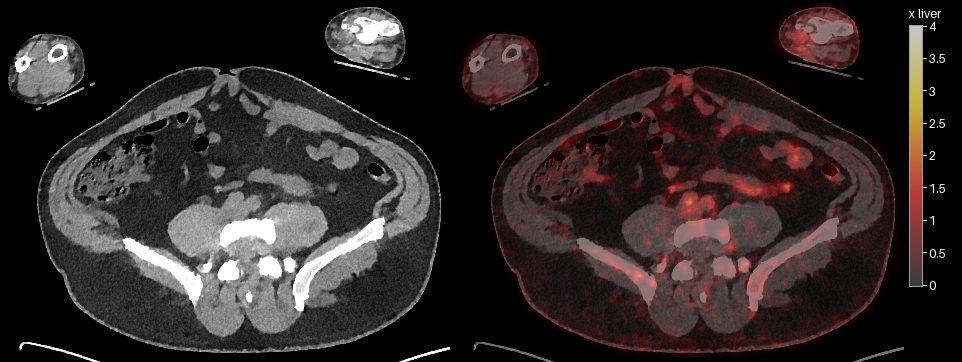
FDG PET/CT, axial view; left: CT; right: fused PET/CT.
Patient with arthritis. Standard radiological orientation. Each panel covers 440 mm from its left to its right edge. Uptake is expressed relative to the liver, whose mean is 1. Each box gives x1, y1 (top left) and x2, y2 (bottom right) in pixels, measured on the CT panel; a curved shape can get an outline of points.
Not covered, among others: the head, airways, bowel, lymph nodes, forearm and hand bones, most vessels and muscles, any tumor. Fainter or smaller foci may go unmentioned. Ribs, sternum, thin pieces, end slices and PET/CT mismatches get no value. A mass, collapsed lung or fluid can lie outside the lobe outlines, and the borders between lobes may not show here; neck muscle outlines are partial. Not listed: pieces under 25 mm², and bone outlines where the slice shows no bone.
Lower abdomen, at the iliac crests.
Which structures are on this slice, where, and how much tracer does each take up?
[{"structure": "left common iliac artery", "location": "x1=245 y1=195 x2=261 y2=209"}, {"structure": "right common iliac artery", "location": "x1=226 y1=192 x2=244 y2=205"}, {"structure": "left common iliac vein", "location": "x1=238 y1=207 x2=247 y2=212"}, {"structure": "right common iliac vein", "location": "x1=222 y1=203 x2=233 y2=217"}, {"structure": "left deep back muscles", "location": "x1=254 y1=284 x2=293 y2=329", "uptake": "mean uptake 0.2 times the liver's"}, {"structure": "right deep back muscles", "location": "x1=202 y1=278 x2=241 y2=331", "uptake": "mean uptake 0.2 times the liver's"}, {"structure": "left gluteus medius", "location": "x1=311 y1=243 x2=379 y2=292", "uptake": "mean uptake 0.2 times the liver's"}, {"structure": "right gluteus medius", "location": "outline 131,256 167,270 179,281 182,291 178,294 143,276 129,262", "uptake": "mean uptake 0.2 times the liver's"}, {"structure": "left psoas", "location": "x1=272 y1=203 x2=322 y2=246", "uptake": "mean uptake 0.2 times the liver's"}, {"structure": "left iliacus", "location": "x1=309 y1=243 x2=328 y2=257"}, {"structure": "right psoas", "location": "x1=171 y1=206 x2=219 y2=254", "uptake": "mean uptake 0.2 times the liver's"}, {"structure": "right iliopsoas", "location": "x1=163 y1=250 x2=173 y2=257"}, {"structure": "left ilium", "location": "outline 381,217 384,218 383,236 336,257 316,271 309,281 308,299 303,301 303,310 299,311 293,285 302,266 348,242 375,218", "uptake": "mean uptake 0.5 times the liver's"}, {"structure": "right ilium", "location": "outline 123,237 133,238 150,251 197,275 202,287 194,305 176,277 127,250 121,241", "uptake": "mean uptake 0.6 times the liver's"}, {"structure": "vertebrae (parts of two levels)", "location": "x1=220 y1=220 x2=274 y2=244 and x1=258 y1=257 x2=281 y2=276 and x1=284 y1=258 x2=294 y2=271 and x1=218 y1=260 x2=235 y2=279 and x1=203 y1=263 x2=211 y2=271 and x1=224 y1=268 x2=237 y2=279 and x1=261 y1=268 x2=274 y2=274 and x1=247 y1=294 x2=251 y2=300"}]